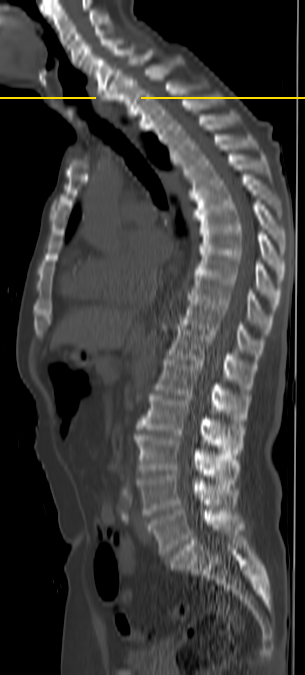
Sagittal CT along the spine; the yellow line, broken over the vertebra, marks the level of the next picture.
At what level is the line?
Level: C7.
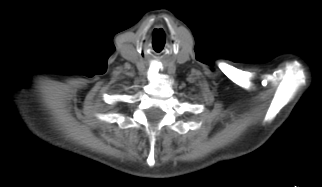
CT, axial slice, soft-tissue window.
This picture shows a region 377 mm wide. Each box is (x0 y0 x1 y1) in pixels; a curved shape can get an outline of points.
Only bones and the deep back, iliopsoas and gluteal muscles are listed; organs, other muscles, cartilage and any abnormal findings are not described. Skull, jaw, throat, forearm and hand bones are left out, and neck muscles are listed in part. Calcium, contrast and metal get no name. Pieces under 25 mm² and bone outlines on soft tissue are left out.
The part of C6 is at (149 63 161 74). C7 vertebra: (144 74 173 96). The part of T1 is at outline 144,95 155,100 172,99 172,108 182,113 177,114 170,124 159,127 167,113 159,106 140,108 139,104 and (135 116 147 128). Part of T2: (118 112 144 128) and (172 121 187 133) and (147 144 153 165). Left 1st rib: (174 99 202 112). The left 2nd rib is at (187 123 196 128). Right 1st rib: (104 94 140 104). Right 2nd rib at (101 114 121 122). Left clavicle: (220 64 252 89) and (262 70 283 87). Left scapula at outline 288,69 293,78 298,73 301,78 298,81 291,80 295,84 291,95 267,118 276,87 284,71. Left deep back muscles at (158 129 181 155). Right deep back muscles: (119 128 144 153).